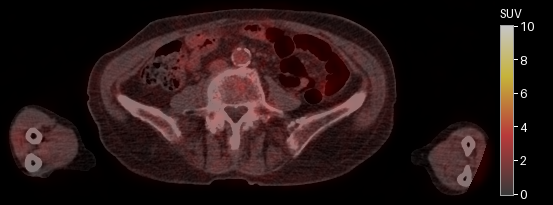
PET/CT with FDG, transverse slice; PET fused with CT.
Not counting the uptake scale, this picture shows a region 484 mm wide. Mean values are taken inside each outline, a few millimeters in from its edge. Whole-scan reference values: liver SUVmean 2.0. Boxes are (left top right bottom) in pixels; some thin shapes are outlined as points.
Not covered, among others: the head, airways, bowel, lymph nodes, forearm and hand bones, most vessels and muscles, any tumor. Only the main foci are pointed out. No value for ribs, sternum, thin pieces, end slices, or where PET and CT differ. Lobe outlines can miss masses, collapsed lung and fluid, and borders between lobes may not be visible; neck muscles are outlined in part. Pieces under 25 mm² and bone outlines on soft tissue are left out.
Level of the iliac crests.
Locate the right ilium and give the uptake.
Outline 118,93 175,118 180,137 171,142 155,126 131,114 119,102; SUVmean about 1.1.
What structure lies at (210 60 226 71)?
Inferior vena cava.
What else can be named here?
Aorta: (231 47 250 65); SUVmean about 1.9, similar to the liver
Vertebrae (parts of two levels): (195 69 281 148) and (211 120 223 132) and (244 121 252 129); SUVmean about 1.5
Right psoas: (171 83 203 109); SUVmean about 0.8
Left ilium: outline 361,90 366,95 358,108 319,129 295,156 291,152 287,140 298,126 296,120 334,109; SUVmean about 1.1
Left deep back muscles: (242 132 283 172); SUVmean about 0.9
Right deep back muscles: (181 130 229 171); SUVmean about 0.9
Left psoas: (267 80 298 109); SUVmean about 0.9